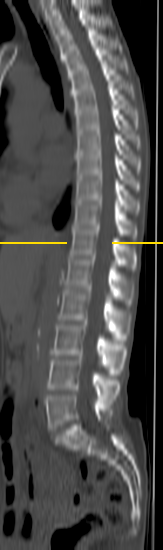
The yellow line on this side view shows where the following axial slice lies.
Level: T12.
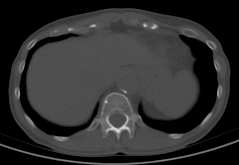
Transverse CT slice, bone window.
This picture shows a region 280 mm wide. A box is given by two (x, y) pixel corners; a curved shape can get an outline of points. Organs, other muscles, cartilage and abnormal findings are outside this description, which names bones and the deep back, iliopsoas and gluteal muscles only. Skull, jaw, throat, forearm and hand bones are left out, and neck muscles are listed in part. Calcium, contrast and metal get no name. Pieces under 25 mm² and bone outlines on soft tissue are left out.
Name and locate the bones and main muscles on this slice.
T12: (100, 93)-(134, 137). Left rib 7 at (206, 41)-(215, 49). Left rib 8: (214, 61)-(219, 71). The left rib 9 is at (217, 85)-(221, 97). Left rib 10 at (201, 112)-(211, 125). The left rib 11 is at (169, 134)-(181, 137). Left rib 12 at (135, 115)-(143, 125). Right rib 7 at (27, 39)-(35, 49). Right rib 8: (19, 61)-(24, 72). Right rib 9 at (15, 87)-(18, 98). The right rib 10 is at (25, 114)-(33, 126). The right rib 11 is at (54, 136)-(67, 140). Right rib 12 at (87, 119)-(99, 130). Left paraspinal muscles: (123, 130)-(167, 149). Right paraspinal muscles at (71, 132)-(114, 149).